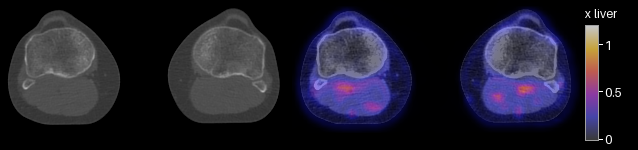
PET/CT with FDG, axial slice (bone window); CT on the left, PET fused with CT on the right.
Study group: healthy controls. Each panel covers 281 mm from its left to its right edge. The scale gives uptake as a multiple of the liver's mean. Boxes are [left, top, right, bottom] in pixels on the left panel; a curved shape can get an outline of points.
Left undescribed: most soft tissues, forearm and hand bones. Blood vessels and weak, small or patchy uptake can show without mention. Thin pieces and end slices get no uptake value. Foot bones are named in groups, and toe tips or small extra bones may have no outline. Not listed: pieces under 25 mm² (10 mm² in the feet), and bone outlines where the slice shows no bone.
Knee region.
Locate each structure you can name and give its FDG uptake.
On this slice:
- Left fibula: [251, 77, 266, 92]
- Right fibula: [22, 77, 35, 88]
- Left tibia: [193, 27, 264, 79]; mean uptake 0.1 times the liver's
- Right tibia: [25, 28, 94, 78]; mean uptake 0.1 times the liver's